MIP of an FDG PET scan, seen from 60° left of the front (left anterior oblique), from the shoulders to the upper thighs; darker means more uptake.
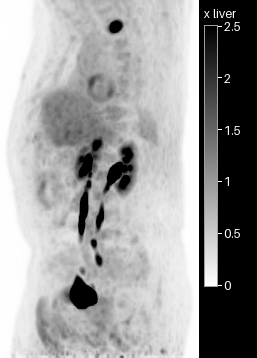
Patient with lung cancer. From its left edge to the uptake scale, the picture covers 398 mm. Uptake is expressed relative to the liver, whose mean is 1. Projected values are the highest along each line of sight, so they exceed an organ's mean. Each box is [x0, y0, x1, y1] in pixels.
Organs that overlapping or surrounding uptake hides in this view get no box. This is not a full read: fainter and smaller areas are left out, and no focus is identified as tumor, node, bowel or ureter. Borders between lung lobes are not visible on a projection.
Organs that stand out:
- Liver: [35, 88, 119, 155]; around 1.2 on the scale as projected
- Spleen: [128, 107, 160, 153]; around 0.8 on the scale as projected
- Right kidney: [65, 135, 108, 195]; peak above the display maximum of 2.5 x liver
- Left kidney: [108, 142, 140, 203]; peak above the display maximum of 2.5 x liver
- Bladder: [65, 274, 109, 318]; peak above the display maximum of 2.5 x liver
A focus of increased uptake lies in the left lung field, in or next to the upper lobe of the left lung, at [107, 19, 123, 34]; peak above the display maximum of 2.5 x liver.
Further areas of uptake project over the abdomen or pelvis at [77, 179, 91, 235], [95, 204, 104, 230], [94, 254, 103, 265] and [90, 239, 97, 248]; highest among them: peak above the display maximum of 2.5 x liver.